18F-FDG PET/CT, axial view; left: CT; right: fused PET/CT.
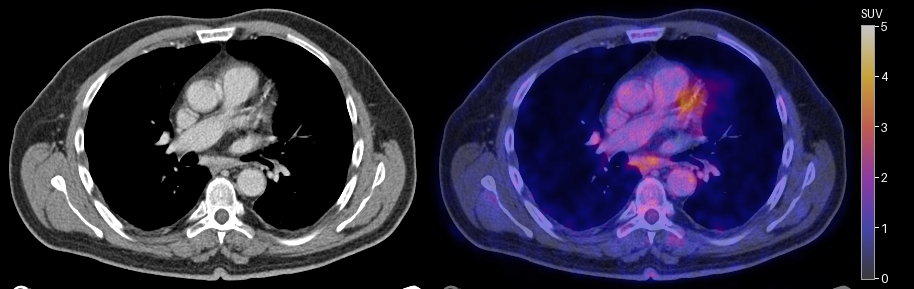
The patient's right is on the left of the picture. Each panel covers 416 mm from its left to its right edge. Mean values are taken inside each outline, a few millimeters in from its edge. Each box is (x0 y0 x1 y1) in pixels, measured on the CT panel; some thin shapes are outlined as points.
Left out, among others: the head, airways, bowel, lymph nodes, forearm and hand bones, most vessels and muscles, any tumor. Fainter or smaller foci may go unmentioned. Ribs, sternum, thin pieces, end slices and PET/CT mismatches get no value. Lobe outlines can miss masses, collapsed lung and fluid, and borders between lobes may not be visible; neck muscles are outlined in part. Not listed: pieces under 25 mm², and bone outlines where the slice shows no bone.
Chest.
Left lower lobe, (254 165 345 232), SUVmean 0.7. The right lower lobe is at (101 159 210 232), SUVmean 0.7. The left upper lobe is at (227 37 351 175), SUVmean 0.6. Right upper lobe, (84 45 219 188), SUVmean 0.5. Aorta, (186 82 219 111) and (237 168 265 196), SUVmean 1.8. Pulmonary artery outline 235,66 253,69 256,81 246,98 234,106 219,138 196,150 174,147 175,140 183,132 221,110 220,80: SUVmean 1.8. The left deep back muscles are at (226 231 265 253), SUVmean 1.2. Right deep back muscles, (172 229 216 253), SUVmean 1.0. The left scapula is at outline 381,163 384,168 383,179 373,188 371,195 355,216 338,229 338,226 352,216 363,199 370,194 377,168. The right scapula is at outline 56,176 63,179 72,206 86,221 99,229 101,235 98,235 80,218 69,205 65,194 52,184 51,181. The sternum is at (196 27 233 41). Vertebrae (parts of two levels), outline 217,179 226,180 233,186 237,202 234,216 253,229 251,238 236,228 213,225 196,235 187,236 187,229 207,216 207,186 and (218 231 225 241), SUVmean 1.6. Right ribs: (83 74 105 107) and (75 129 83 153) and (80 168 93 193) and (97 202 128 238) and (192 203 205 218). Left ribs: (292 37 328 65) and (346 97 356 122) and (352 142 362 167) and (337 177 354 208) and (284 239 307 244).